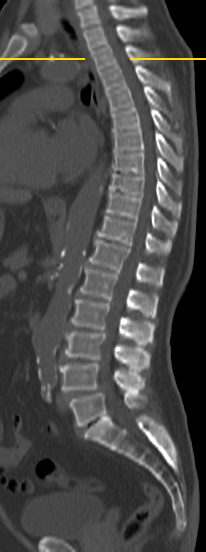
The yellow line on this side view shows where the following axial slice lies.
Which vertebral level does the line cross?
The line crosses the T3 vertebral body.
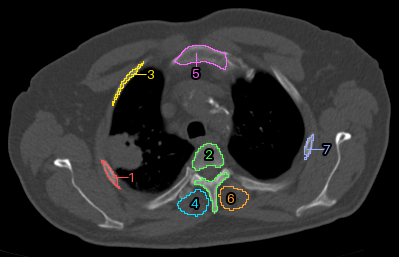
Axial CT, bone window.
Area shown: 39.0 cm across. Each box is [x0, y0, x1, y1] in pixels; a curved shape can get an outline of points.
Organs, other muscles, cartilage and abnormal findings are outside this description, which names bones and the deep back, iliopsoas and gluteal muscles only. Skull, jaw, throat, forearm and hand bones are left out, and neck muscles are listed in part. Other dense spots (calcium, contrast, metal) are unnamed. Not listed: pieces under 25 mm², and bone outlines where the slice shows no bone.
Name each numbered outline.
1: right 3rd rib
2: T3 vertebra
3: right 2nd rib
4: right deep back muscles
5: sternum
6: left deep back muscles
7: left 3rd rib
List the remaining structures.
Part of T4: [180, 188, 191, 197] and [190, 174, 200, 182] and [232, 183, 239, 188]
Left 1st rib: [246, 69, 253, 77] and [241, 61, 246, 67]
Left 2nd rib: [274, 71, 300, 100]
Left 4th rib: outline 228,168 235,176 251,181 265,183 266,185 267,183 269,185 280,185 282,183 283,185 276,190 249,188 232,175
Right 4th rib: outline 188,167 191,167 192,175 173,199 157,207 147,207 150,201 156,200 175,186 185,176
Left scapula: outline 340,131 347,132 350,137 339,146 339,163 327,187 327,195 335,200 334,203 312,206 297,214 298,207 309,203 319,194 336,164 335,136
Right scapula: outline 58,158 69,160 75,184 110,218 122,222 122,227 100,225 104,216 73,185 70,171 54,164